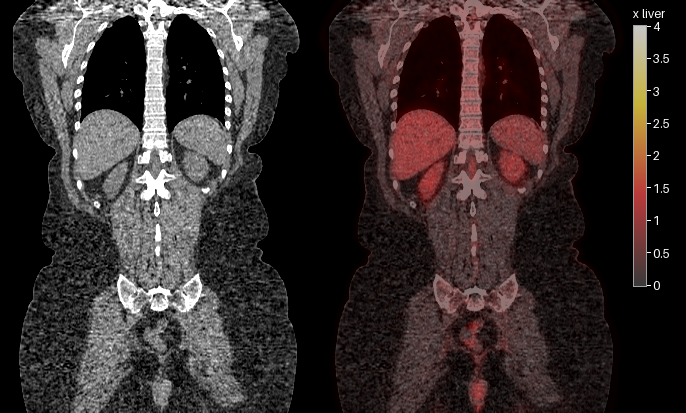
FDG PET/CT, coronal view; CT on the left, PET fused with CT on the right.
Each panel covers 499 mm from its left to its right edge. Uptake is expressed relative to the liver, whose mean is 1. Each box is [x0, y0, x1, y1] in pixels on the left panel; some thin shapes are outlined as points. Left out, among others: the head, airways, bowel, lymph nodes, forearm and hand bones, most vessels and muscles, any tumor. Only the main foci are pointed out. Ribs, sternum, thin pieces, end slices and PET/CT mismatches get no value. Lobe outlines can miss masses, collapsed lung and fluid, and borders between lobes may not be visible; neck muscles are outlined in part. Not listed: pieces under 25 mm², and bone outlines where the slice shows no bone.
The plane lies in the back part of the trunk.
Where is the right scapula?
Outline 73,0 80,0 82,8 90,12 76,25 72,47 64,65 62,61 63,48 65,44 69,44 73,39 74,26 82,17 81,10.
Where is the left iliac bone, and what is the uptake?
At [183, 274, 201, 308]; about 0.4 x liver.
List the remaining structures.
Lower lobe of the right lung: [80, 50, 144, 131]; about 0.3 x liver
Vertebrae (parts of 16 levels): [148, 0, 168, 8] and [134, 4, 152, 18] and [160, 6, 174, 17] and [145, 18, 164, 33] and [146, 35, 163, 46] and [146, 48, 162, 59] and [146, 60, 161, 72] and [145, 75, 161, 85] and [144, 88, 163, 99] and [144, 103, 164, 115] and [143, 117, 165, 131] and [143, 133, 166, 147] and [159, 151, 166, 162] and [143, 152, 149, 162] and [135, 170, 174, 198] and [141, 190, 146, 198] and [165, 190, 170, 198] and [154, 202, 158, 216] and [155, 224, 160, 239] and [155, 248, 158, 254]; about 0.7 x liver
Left kidney: [182, 152, 209, 184]; about 1.0 x liver
Aorta: [164, 63, 170, 84]
Spleen: [174, 116, 226, 166]; about 0.8 x liver
Right paraspinal muscles: [113, 196, 156, 289] and [132, 0, 149, 5]; about 0.2 x liver
Right gluteus maximus: [77, 287, 128, 412]; about 0.2 x liver
Lower lobe of the left lung: [166, 47, 224, 132]; about 0.3 x liver
Upper lobe of the left lung: [166, 16, 218, 62]; about 0.3 x liver
Sacrum: [130, 287, 187, 312]; about 0.4 x liver
Right iliac bone: [117, 274, 135, 307]; about 0.4 x liver
Upper lobe of the right lung: [94, 18, 143, 52]; about 0.2 x liver
Left paraspinal muscles: [161, 183, 199, 289] and [163, 0, 172, 2]; about 0.2 x liver
Left ribs: [174, 7, 199, 17] and [165, 21, 169, 25] and [206, 28, 215, 37] and [164, 32, 166, 37] and [218, 48, 222, 58] and [222, 67, 227, 74] and [225, 82, 229, 88] and [225, 95, 229, 102] and [225, 108, 229, 115] and [225, 122, 229, 129] and [227, 144, 231, 153] and [167, 154, 170, 160] and [221, 170, 225, 178] and [202, 187, 207, 192]
Left scapula: outline 228,0 235,0 227,12 231,21 232,31 240,37 242,42 238,50 233,40 229,21 217,9 224,6 and [202, 0, 207, 5]; about 0.4 x liver
Right kidney: [102, 163, 127, 200]; about 1.1 x liver
Right ribs: [139, 21, 145, 25] and [98, 22, 107, 30] and [143, 32, 146, 37] and [87, 42, 93, 50] and [80, 62, 86, 68] and [77, 76, 82, 82] and [75, 89, 81, 97] and [76, 103, 81, 109] and [75, 122, 79, 129] and [73, 149, 76, 159] and [138, 155, 142, 163] and [77, 180, 81, 188] and [94, 201, 99, 205]
Liver: [76, 110, 139, 181]; here 1.0 times the whole liver's mean
Left gluteus maximus: [188, 290, 237, 403]; about 0.2 x liver